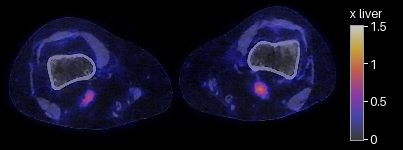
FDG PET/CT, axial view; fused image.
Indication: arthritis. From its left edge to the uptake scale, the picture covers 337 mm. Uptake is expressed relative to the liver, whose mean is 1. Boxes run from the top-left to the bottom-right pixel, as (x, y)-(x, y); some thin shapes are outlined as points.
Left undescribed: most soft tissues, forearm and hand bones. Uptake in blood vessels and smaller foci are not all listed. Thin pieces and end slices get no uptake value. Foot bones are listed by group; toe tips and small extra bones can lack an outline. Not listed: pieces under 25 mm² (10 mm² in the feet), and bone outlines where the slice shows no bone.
Knee region.
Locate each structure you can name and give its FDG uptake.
| Structure | Location | Uptake |
|---|---|---|
| left femur | (247, 38)-(300, 79) | mean uptake 0.1 times the liver's |
| right femur | (47, 54)-(95, 89) | mean uptake 0.1 times the liver's |